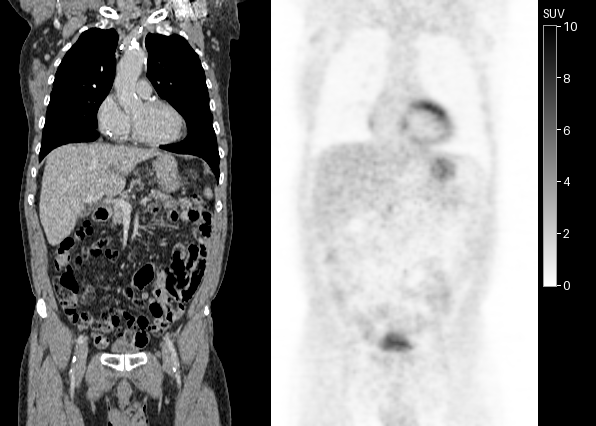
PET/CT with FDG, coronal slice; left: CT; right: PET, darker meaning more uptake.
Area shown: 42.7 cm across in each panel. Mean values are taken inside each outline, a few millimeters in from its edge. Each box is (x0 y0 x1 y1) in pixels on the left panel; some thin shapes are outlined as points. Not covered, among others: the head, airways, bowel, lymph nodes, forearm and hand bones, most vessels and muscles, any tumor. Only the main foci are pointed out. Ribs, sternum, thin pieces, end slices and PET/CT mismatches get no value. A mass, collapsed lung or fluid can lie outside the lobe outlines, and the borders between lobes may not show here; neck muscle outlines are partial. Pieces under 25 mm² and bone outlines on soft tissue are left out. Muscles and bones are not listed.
The plane lies in the middle of the trunk.
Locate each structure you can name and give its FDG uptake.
| Structure | Location | Uptake |
|---|---|---|
| urinary bladder | (111 340 137 354) | peak SUV 6.9 in this picture |
| gallbladder | (79 208 89 217) | - |
| liver | (39 143 160 245) | SUVmean 2.0 |
| left lower lobe | outline 197,129 213,129 219,156 218,179 210,163 199,155 195,153 178,153 161,147 161,145 179,143 186,139 191,131 196,131 | SUVmean 0.3, well below the liver |
| right lower lobe | (39 124 97 159) | SUVmean 0.3, well below the liver |
| right middle lobe | (45 92 107 128) | SUVmean 0.4, well below the liver |
| left upper lobe | (144 34 212 132) | SUVmean 0.4, well below the liver |
| right upper lobe | (50 28 117 95) | SUVmean 0.4, well below the liver |
| pancreas | (109 205 123 224) and (149 190 172 202) | SUVmean 1.9, similar to the liver |
| spleen | (203 188 211 198) | - |
| stomach | (153 154 179 190) | SUVmean 3.4, above the liver |
| left thyroid lobe | (133 6 138 16) | - |
| right thyroid lobe | (117 0 122 7) | - |
| myocardium | outline 151,99 167,101 181,114 184,130 182,136 174,142 169,144 147,144 133,138 131,120 138,132 148,139 169,139 177,130 177,120 167,108 163,106 146,108 144,106 145,101 150,101 | SUVmean 3.5, above the liver |
| right atrium | (97 96 129 138) | SUVmean 1.5, below the liver |
| left ventricle | (131 105 176 138) | SUVmean 2.5, above the liver |
| aorta | (114 47 144 112) | SUVmean 1.4, below the liver |
| left external iliac or femoral artery | (164 336 177 367) | - |
| right external iliac or femoral artery | outline 81,334 83,339 77,349 75,371 71,372 70,370 72,358 76,352 76,343 | - |
| left external iliac or femoral vein | (161 343 171 367) | SUVmean 1.0, below the liver |
| right external iliac or femoral vein | (77 340 87 371) | SUVmean 1.1, below the liver |
| portal and splenic vein | (102 197 130 211) and (83 191 102 202) and (140 197 149 204) | SUVmean 1.6, below the liver |
| pulmonary artery | (136 81 150 98) | SUVmean 1.6, below the liver |
Increased uptake in or close to the urinary bladder lies at (111 332 139 350); peak SUV 6.9 in this picture.